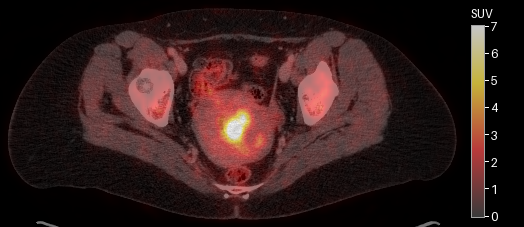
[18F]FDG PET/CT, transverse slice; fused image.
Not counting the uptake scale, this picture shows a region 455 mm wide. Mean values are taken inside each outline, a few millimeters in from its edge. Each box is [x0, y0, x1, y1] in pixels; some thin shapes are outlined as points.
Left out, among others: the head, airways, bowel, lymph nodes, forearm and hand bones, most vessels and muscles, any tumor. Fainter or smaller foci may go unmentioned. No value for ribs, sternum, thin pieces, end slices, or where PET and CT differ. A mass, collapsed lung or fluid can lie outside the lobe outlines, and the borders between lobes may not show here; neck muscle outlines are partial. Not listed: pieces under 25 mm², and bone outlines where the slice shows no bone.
Pelvic level.
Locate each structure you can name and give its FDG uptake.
Left external iliac or femoral artery at [287, 54, 294, 64]. Right external iliac or femoral artery: [167, 48, 176, 56]. The left external iliac or femoral vein is at [278, 62, 291, 81]. Right external iliac or femoral vein at [174, 55, 186, 74]. The left gluteus maximus is at outline 381,115 385,115 385,122 376,141 331,159 293,184 285,187 274,184 278,172 287,163 320,140, SUVmean about 0.7. The right gluteus maximus is at outline 89,120 116,126 171,149 199,172 208,183 208,190 197,190 136,156 95,144 87,138, SUVmean about 0.6. Left gluteus medius, [328, 52, 387, 128], SUVmean about 0.7. Right gluteus medius [80, 63, 113, 121]: SUVmean about 0.8. Left gluteus minimus, [329, 54, 353, 118], SUVmean about 0.7. The right gluteus minimus is at [109, 80, 139, 116], SUVmean about 0.7. Left iliopsoas [294, 35, 337, 79]: SUVmean about 0.8. Right iliopsoas, [134, 39, 171, 70], SUVmean about 0.9. The left ilium and acetabulum are at [298, 60, 337, 124], SUVmean about 2.1. The right ilium and acetabulum are at [129, 68, 173, 125], SUVmean about 1.6. Sacrum: [217, 183, 262, 198].
There is also increased uptake at [222, 111, 248, 143] (peak over SUV 7, where the scale ends), outside the named organs.